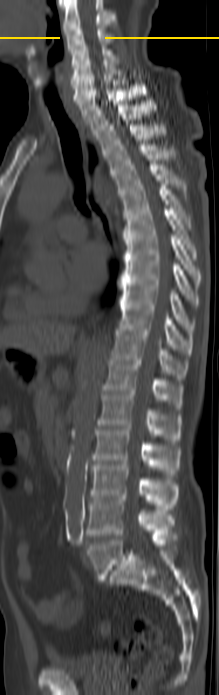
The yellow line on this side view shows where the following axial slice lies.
The slice is at C3.
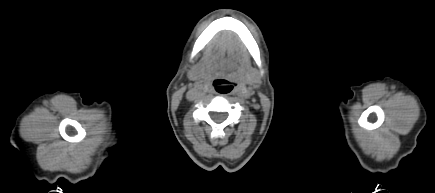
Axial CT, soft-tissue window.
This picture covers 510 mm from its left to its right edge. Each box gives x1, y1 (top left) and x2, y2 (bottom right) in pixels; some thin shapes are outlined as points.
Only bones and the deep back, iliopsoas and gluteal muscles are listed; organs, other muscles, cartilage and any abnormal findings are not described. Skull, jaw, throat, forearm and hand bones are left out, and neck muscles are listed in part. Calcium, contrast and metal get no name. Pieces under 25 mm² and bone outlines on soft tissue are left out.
| Structure | Location |
|---|---|
| C3 | x1=193 y1=97 x2=242 y2=137 |
| left humerus | x1=359 y1=105 x2=384 y2=128 |
| right humerus | x1=59 y1=118 x2=84 y2=141 |